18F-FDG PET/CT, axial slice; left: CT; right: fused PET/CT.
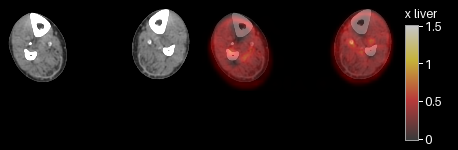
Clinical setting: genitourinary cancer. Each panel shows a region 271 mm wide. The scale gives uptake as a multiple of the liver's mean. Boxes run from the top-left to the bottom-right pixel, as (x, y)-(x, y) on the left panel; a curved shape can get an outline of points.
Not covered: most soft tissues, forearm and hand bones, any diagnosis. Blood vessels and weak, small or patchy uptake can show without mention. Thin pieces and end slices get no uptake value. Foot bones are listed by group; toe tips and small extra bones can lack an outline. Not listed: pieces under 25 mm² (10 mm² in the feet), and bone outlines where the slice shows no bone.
Lower legs.
[{"structure": "left fibula", "location": "(163, 45)-(173, 55)"}, {"structure": "right fibula", "location": "(24, 49)-(36, 60)"}, {"structure": "left tibia", "location": "(149, 9)-(168, 34)", "uptake": "mean uptake 0.2 times the liver's"}, {"structure": "right tibia", "location": "(30, 13)-(49, 37)", "uptake": "mean uptake 0.2 times the liver's"}]